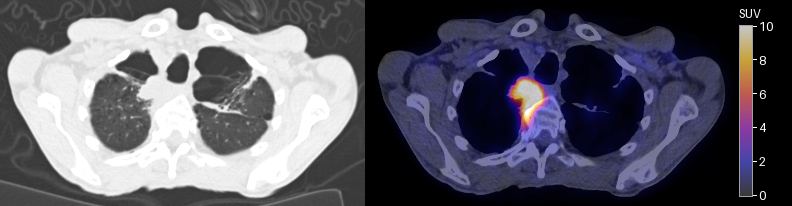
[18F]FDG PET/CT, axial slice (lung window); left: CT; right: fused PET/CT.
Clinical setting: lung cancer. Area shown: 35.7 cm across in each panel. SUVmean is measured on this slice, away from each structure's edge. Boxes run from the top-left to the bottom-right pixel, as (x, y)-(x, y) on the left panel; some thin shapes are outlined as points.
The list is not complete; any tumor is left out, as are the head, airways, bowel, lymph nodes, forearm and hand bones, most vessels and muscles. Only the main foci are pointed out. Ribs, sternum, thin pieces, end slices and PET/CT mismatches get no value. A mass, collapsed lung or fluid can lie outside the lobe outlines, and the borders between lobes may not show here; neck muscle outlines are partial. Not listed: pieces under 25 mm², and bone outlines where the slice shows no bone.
Chest.
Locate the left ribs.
At (245, 55)-(266, 72) and (275, 90)-(283, 103) and (272, 116)-(280, 129) and (191, 120)-(195, 131) and (250, 143)-(266, 154) and (200, 154)-(223, 165).
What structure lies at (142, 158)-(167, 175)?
Right deep back muscles, SUVmean 0.8.
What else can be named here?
Right ribs: (108, 50)-(129, 65) and (85, 81)-(94, 95) and (79, 107)-(86, 120) and outline (153, 133) (157, 138) (154, 148) (141, 157) (138, 154) (137, 160) (134, 162) (118, 163) (117, 165) (108, 162) (142, 149) (152, 140) and (87, 136)-(98, 149)
Right scapula: outline (43, 94) (58, 98) (60, 124) (88, 161) (98, 183) (87, 181) (73, 172) (73, 148) (57, 127) (53, 113) (38, 104) (38, 98); SUVmean 0.9
Left lower lobe: (198, 116)-(268, 154); SUVmean 0.5
Right upper lobe: (89, 50)-(157, 152); SUVmean 0.5
Left clavicle: (206, 24)-(231, 40); SUVmean 0.7
Vertebrae (parts of three levels): (161, 96)-(192, 117) and (158, 112)-(189, 137) and (139, 143)-(169, 165) and (176, 144)-(187, 154) and (167, 153)-(178, 177) and (190, 156)-(203, 165)
Left upper lobe: (195, 66)-(274, 123); SUVmean 0.5
Right clavicle: (142, 19)-(167, 36); SUVmean 0.8
Left scapula: outline (313, 95) (325, 102) (328, 114) (314, 122) (307, 136) (288, 154) (287, 175) (275, 182) (260, 180) (249, 188) (252, 171) (296, 137) (303, 110); SUVmean 0.9
Left deep back muscles: (178, 158)-(198, 175); SUVmean 0.7
There is a focus of increased uptake in the chest, right of the midline, next to the right upper lobe and the spine (peak above SUV 10, the top of the scale), at (139, 76)-(178, 131).